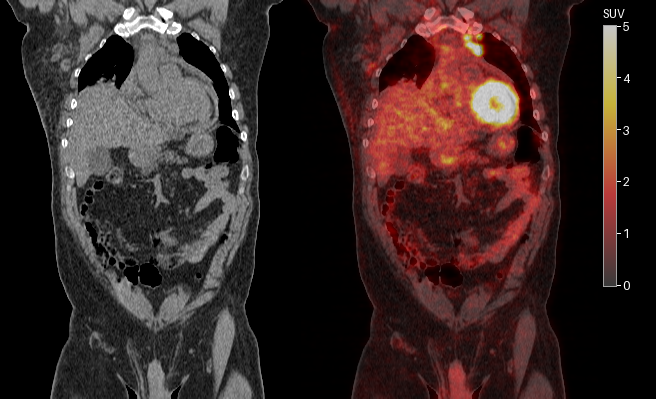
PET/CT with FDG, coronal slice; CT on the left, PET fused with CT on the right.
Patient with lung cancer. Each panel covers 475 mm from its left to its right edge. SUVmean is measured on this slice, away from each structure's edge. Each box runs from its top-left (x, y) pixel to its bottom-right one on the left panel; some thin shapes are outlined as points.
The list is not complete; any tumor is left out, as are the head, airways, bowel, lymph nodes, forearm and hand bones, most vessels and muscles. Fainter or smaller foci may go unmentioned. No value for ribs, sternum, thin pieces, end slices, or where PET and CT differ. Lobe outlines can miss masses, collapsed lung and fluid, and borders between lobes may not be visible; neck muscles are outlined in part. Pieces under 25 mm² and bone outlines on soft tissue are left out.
The plane lies in the front part of the trunk.
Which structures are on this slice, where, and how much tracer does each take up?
Gallbladder, (87, 146) to (110, 175), SUVmean 1.3. Liver, (68, 86) to (185, 186), SUVmean 1.9. The left lower lobe is at (222, 122) to (237, 130). The right middle lobe is at (78, 67) to (129, 89), SUVmean 0.5. The left upper lobe is at outline (182, 34) (188, 34) (205, 45) (208, 51) (212, 52) (228, 88) (232, 121) (221, 121) (219, 119) (219, 97) (213, 87) (214, 82) (200, 68) (191, 65) (182, 57) (177, 42) (178, 37), SUVmean 0.6 away from the focus. Right upper lobe, (84, 36) to (132, 70), SUVmean 0.5. Pancreas outline (166, 150) (167, 152) (175, 152) (180, 157) (186, 157) (186, 162) (171, 162) (170, 164) (159, 160) (156, 168) (144, 175) (141, 171) (143, 167) (154, 163) (159, 154): SUVmean 1.5. Stomach (185, 131) to (212, 156) and (130, 146) to (160, 166): SUVmean 1.7. Myocardium (166, 77) to (212, 123): SUVmean 4.2. The right atrium is at (120, 69) to (144, 111), SUVmean 1.9. Left ventricle, (178, 84) to (207, 119), above SUV 5, the top of the scale. The right ventricle is at (145, 94) to (184, 125), SUVmean 1.7. Aorta, (136, 47) to (158, 93), SUVmean 1.8. The junction of the right ventricular outflow tract and the main pulmonary artery is at (159, 64) to (180, 89), SUVmean 1.1. Left clavicle, (157, 7) to (171, 20), SUVmean 1.1. Right clavicle at (123, 7) to (133, 20). Sternum at (127, 15) to (165, 33). The right ribs are at (115, 24) to (120, 35) and (100, 39) to (105, 48) and (86, 54) to (90, 59) and (75, 69) to (80, 76) and (71, 99) to (75, 108) and (67, 120) to (71, 126) and (62, 140) to (66, 145) and (65, 167) to (73, 177). Left ribs at (173, 22) to (179, 35) and (191, 34) to (198, 38) and (210, 47) to (214, 53) and (220, 64) to (224, 72) and (229, 90) to (233, 98) and (232, 111) to (237, 119) and (241, 133) to (245, 139) and (241, 165) to (247, 177).
Focal uptake in the chest, left of the midline, next to the left upper lobe, at (162, 34) to (182, 55): peak above SUV 5, the top of the scale. A focus of increased uptake lies at the edge of the left upper lobe, at (175, 34) to (180, 40); peak SUV 4.6 in this picture.